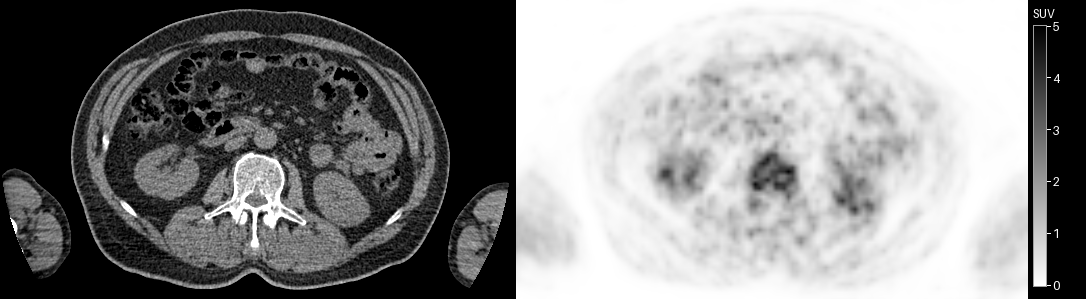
FDG PET/CT, axial slice; left: CT; right: PET, darker meaning more uptake.
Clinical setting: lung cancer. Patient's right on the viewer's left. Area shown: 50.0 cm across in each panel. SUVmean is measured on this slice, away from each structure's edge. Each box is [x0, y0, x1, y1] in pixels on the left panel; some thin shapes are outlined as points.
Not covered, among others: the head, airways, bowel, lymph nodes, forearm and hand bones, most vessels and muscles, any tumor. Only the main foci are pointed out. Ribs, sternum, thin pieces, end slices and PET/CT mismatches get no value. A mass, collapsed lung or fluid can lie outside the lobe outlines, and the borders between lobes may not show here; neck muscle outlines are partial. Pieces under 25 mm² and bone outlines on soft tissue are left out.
Abdomen.
Outlined structures:
Left kidney: [314, 172, 370, 226]; SUVmean 2.2
Right kidney: [134, 144, 199, 199]; SUVmean 2.1
Aorta: [254, 127, 276, 148]; SUVmean 1.1
Inferior vena cava: [224, 135, 245, 151]
Left deep back muscles: [261, 224, 337, 269]; SUVmean 0.8
Right deep back muscles: [171, 218, 248, 265]; SUVmean 0.8
Left psoas: [288, 164, 303, 206]; SUVmean 0.6
Right psoas: [206, 170, 227, 202]; SUVmean 0.8
Vertebrae (parts of two levels): outline 248,153 265,155 279,163 283,173 279,202 305,221 298,223 280,215 271,226 268,210 260,209 256,215 257,246 254,248 251,245 254,232 250,208 241,209 237,220 230,211 208,219 204,217 232,199 235,166 and [241, 213, 247, 222] and [264, 216, 270, 222]; SUVmean 3.1
Right ribs: [103, 135, 108, 148] and [120, 200, 134, 214]
Left rib: [388, 209, 402, 223]